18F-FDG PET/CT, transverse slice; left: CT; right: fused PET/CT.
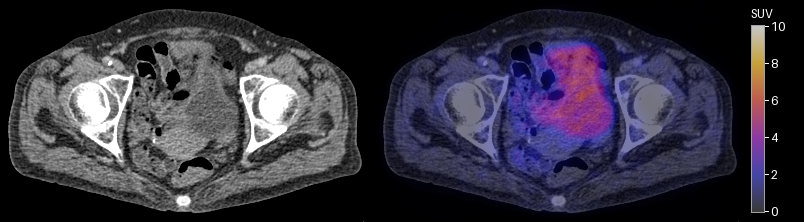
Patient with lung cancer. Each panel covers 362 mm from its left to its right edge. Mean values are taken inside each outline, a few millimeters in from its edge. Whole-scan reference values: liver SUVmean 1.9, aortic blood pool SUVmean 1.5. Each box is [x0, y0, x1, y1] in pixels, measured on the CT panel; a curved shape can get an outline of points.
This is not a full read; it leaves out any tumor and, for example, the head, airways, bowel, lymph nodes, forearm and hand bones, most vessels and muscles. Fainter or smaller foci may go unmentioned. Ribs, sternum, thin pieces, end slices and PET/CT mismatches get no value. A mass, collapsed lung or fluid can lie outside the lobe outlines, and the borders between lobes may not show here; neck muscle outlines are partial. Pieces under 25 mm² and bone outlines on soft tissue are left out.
Pelvis.
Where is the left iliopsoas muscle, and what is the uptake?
At [261, 54, 298, 76]; mean SUV 0.9.
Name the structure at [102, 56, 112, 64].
Right external iliac or femoral artery.
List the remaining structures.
Right pelvic bone around the acetabulum: [82, 75, 133, 157]; mean SUV 0.9
Right femur: [69, 80, 110, 127]; mean SUV 0.4
Right gluteus maximus: outline 25,136 33,137 47,147 73,151 116,170 135,174 146,180 155,193 144,196 41,166 25,153 22,147; mean SUV 0.6
Left pelvic bone around the acetabulum: [238, 75, 287, 155]; mean SUV 1.0
Left external iliac or femoral artery: [256, 57, 266, 65]
Right external iliac or femoral vein: [113, 60, 123, 70]
Right iliopsoas muscle: [71, 54, 104, 75]; mean SUV 0.8
Left gluteus maximus: outline 328,142 340,142 343,148 340,158 330,166 226,196 211,195 214,185 230,174; mean SUV 0.5
Left femur: [258, 81, 298, 126]; mean SUV 0.4
Right gluteus medius: [25, 91, 49, 136]; mean SUV 0.7
Coccyx or lowest sacrum: [177, 196, 190, 206]
Left gluteus minimus: [304, 94, 320, 122]
Right gluteus minimus: [45, 100, 70, 130]
Bladder: [168, 42, 237, 136]; SUV up to 5.9 here
Left external iliac or femoral vein: [245, 62, 257, 72]